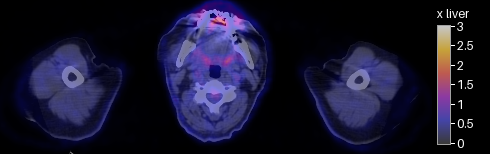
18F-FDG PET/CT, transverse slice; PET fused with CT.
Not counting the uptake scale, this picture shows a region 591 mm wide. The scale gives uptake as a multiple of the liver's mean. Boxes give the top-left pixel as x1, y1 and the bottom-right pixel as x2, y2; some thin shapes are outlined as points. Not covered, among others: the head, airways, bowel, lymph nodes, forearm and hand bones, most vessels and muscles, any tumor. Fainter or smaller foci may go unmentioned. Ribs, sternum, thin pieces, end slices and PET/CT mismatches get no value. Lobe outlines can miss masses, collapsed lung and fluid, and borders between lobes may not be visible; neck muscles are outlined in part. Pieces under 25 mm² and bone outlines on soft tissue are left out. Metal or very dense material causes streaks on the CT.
Level of the upper cervical spine.
Outlined structures:
Left humerus: x1=347 y1=70 x2=369 y2=89; mean uptake 0.3 times the liver's
Right humerus: x1=62 y1=66 x2=82 y2=87; mean uptake 0.3 times the liver's
Cervical vertebra: x1=194 y1=81 x2=235 y2=113
Focal uptake at the level of the upper neck, over 4 cm in front of the spine, near the midline, at x1=211 y1=17 x2=226 y2=24: peak uptake 1.7 times the liver's mean.